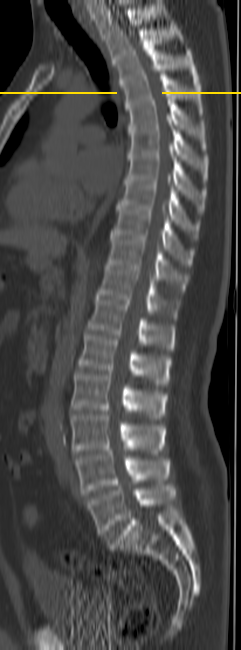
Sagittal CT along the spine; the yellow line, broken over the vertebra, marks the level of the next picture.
The line runs through the body of T4.
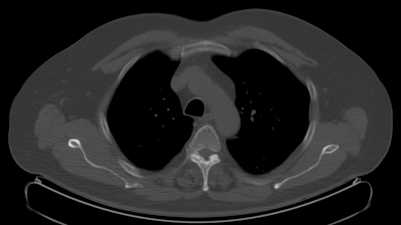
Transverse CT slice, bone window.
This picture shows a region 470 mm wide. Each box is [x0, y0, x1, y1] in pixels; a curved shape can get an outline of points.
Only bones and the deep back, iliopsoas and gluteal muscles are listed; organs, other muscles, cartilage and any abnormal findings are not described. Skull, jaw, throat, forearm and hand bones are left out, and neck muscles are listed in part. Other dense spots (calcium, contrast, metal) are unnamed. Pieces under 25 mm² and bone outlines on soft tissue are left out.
The T4 vertebra is at [190, 125, 219, 152] and outline 195,156 199,156 205,161 216,156 219,159 218,162 210,166 206,173 206,190 203,189 204,178 202,171 191,160. Left 2nd rib at [261, 47, 282, 61]. Left 3rd rib: [307, 80, 315, 99]. Left 4th rib at [303, 121, 315, 149]. Left 5th rib: [252, 180, 268, 184]. The right 2nd rib is at [118, 55, 138, 80]. The right 3rd rib is at [100, 115, 109, 140]. The right 4th rib is at [119, 160, 141, 177]. Sternum at [181, 40, 227, 55]. Left scapula at outline 328,144 335,144 337,148 330,153 324,153 317,164 307,171 286,180 276,188 274,187 276,183 283,179 296,175 315,164 323,147. The right scapula is at outline 72,138 80,141 84,154 91,162 111,170 129,182 137,182 140,185 126,187 124,182 109,170 92,165 86,160 79,148 69,146 68,141. Left deep back muscles: [210, 166, 231, 188]. Right deep back muscles at [175, 166, 201, 189].